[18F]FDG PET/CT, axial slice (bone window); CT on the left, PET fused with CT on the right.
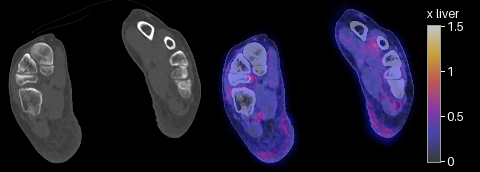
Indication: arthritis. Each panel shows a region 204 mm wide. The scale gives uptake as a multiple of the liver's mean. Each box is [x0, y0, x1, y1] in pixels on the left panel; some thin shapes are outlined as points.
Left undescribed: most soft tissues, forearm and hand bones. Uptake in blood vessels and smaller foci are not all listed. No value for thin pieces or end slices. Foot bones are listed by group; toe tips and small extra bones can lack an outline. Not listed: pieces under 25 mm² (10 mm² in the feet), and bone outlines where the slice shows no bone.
The slice passes through the ankles or feet.
[{"structure": "left metatarsal bones", "location": "[162, 35, 191, 98] and [137, 21, 156, 40]", "uptake": "mean uptake 0.2 times the liver's"}, {"structure": "right metatarsal bones", "location": "[17, 41, 53, 72]", "uptake": "mean uptake 0.2 times the liver's"}, {"structure": "left tarsal bones", "location": "[177, 87, 182, 97]"}, {"structure": "right tarsal bones", "location": "[16, 65, 53, 115]", "uptake": "mean uptake 0.2 times the liver's"}]